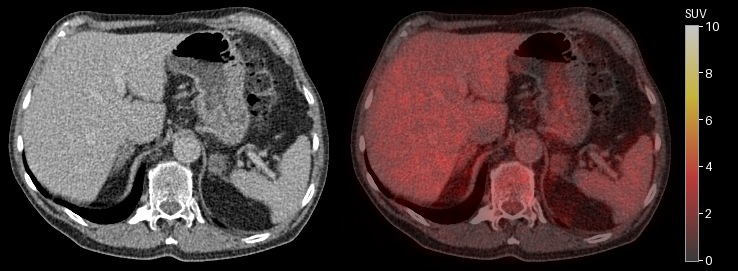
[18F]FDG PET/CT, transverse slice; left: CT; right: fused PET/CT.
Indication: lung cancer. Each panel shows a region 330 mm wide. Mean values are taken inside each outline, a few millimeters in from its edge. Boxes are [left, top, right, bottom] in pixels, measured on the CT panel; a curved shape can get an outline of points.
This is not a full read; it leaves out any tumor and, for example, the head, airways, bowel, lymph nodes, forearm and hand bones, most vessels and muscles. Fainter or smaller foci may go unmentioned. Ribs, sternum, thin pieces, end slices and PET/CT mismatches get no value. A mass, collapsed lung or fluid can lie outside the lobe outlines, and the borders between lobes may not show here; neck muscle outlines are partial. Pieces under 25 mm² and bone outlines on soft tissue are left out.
Lower chest and upper abdomen.
[{"structure": "right adrenal", "location": "[115, 142, 134, 169]"}, {"structure": "liver", "location": "[24, 31, 185, 201]", "uptake": "mean SUV 2.2"}, {"structure": "lower lobe of the right lung", "location": "outline 140,168 143,168 142,184 136,203 128,215 117,221 98,223 60,203 87,211 117,207 134,192 and [27, 170, 45, 193]"}, {"structure": "spleen", "location": "[231, 134, 310, 223]", "uptake": "mean SUV 1.8"}, {"structure": "stomach with its contents", "location": "[166, 30, 248, 143]", "uptake": "mean SUV 1.1"}, {"structure": "aorta", "location": "[172, 136, 200, 163]", "uptake": "mean SUV 1.6"}, {"structure": "IVC", "location": "[127, 125, 154, 143]", "uptake": "mean SUV 1.3"}, {"structure": "portal or splenic vein", "location": "[114, 73, 125, 95] and [246, 150, 267, 169]"}, {"structure": "left paraspinal muscles", "location": "[177, 227, 233, 250]", "uptake": "mean SUV 0.7"}, {"structure": "right paraspinal muscles", "location": "[103, 225, 165, 246]", "uptake": "mean SUV 0.8"}, {"structure": "vertebrae (parts of two levels)", "location": "[147, 162, 193, 229] and [166, 237, 174, 243]", "uptake": "mean SUV 2.3"}, {"structure": "right ribs", "location": "[23, 90, 29, 107] and [18, 136, 22, 149] and [24, 173, 36, 189] and [127, 207, 147, 223] and [64, 208, 85, 224]"}, {"structure": "left ribs", "location": "[303, 87, 313, 103] and [314, 134, 317, 149] and [303, 184, 314, 204] and [192, 202, 203, 222] and [244, 233, 268, 241]"}]